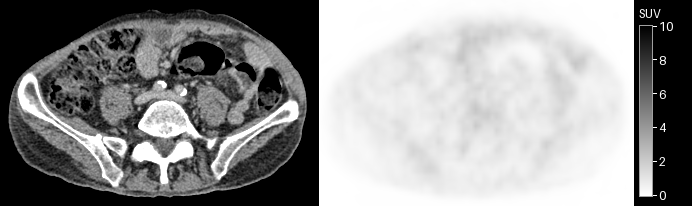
18F-FDG PET/CT, axial slice; CT on the left, PET in inverted gray scale on the right.
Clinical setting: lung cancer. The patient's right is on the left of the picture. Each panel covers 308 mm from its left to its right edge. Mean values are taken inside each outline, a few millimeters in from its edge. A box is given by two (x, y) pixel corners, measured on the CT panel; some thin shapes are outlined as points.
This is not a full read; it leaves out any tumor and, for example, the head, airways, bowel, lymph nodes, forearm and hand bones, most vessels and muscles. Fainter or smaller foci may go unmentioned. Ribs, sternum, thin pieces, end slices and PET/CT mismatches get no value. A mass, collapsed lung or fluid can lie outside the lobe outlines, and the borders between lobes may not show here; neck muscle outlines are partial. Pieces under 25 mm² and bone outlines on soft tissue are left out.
Pelvis.
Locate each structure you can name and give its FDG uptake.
The left common iliac artery is at (175, 85)-(186, 95). The right common iliac artery is at (152, 81)-(165, 92). The left common iliac vein is at (153, 90)-(185, 103). Right common iliac vein at (133, 91)-(151, 104). The left deep back muscles are at (172, 162)-(209, 190), SUVmean 0.8. Right deep back muscles, (124, 164)-(157, 190), SUVmean 0.7. The left gluteus medius is at outline (280, 124) (285, 127) (273, 140) (240, 163) (234, 166) (230, 164) (233, 156) (247, 142) (267, 128), SUVmean 0.7. The right gluteus medius is at outline (30, 116) (37, 117) (85, 148) (99, 165) (99, 172) (96, 175) (90, 173) (79, 161) (50, 143) (30, 126) (27, 121), SUVmean 0.7. The left psoas is at (197, 87)-(225, 124), SUVmean 0.9. Left iliacus: (229, 119)-(257, 135). Right psoas, (100, 88)-(131, 120), SUVmean 1.0. The right iliacus is at (61, 116)-(96, 132). Left ilium outline (289, 99) (297, 102) (296, 118) (281, 121) (252, 136) (232, 154) (225, 173) (220, 178) (215, 177) (212, 164) (227, 137) (259, 124): SUVmean 1.1. Right ilium, outline (29, 71) (34, 73) (43, 104) (58, 119) (87, 136) (99, 134) (112, 163) (122, 171) (117, 186) (112, 186) (103, 177) (95, 156) (74, 136) (21, 106) (18, 88), SUVmean 1.0. The sacrum is at (103, 137)-(126, 155) and (207, 139)-(216, 147) and (133, 145)-(140, 152), SUVmean 1.0. Vertebra, (138, 101)-(200, 136) and outline (180, 144) (188, 151) (188, 157) (166, 164) (165, 183) (160, 180) (159, 163) (140, 160) (141, 153) (149, 145) (160, 158) (166, 159), SUVmean 1.6.